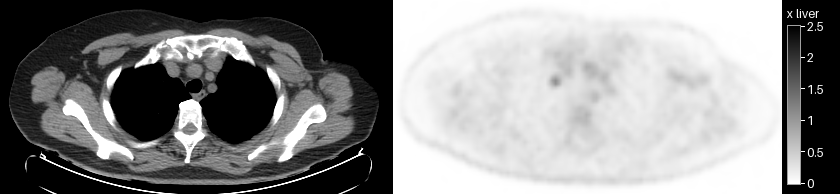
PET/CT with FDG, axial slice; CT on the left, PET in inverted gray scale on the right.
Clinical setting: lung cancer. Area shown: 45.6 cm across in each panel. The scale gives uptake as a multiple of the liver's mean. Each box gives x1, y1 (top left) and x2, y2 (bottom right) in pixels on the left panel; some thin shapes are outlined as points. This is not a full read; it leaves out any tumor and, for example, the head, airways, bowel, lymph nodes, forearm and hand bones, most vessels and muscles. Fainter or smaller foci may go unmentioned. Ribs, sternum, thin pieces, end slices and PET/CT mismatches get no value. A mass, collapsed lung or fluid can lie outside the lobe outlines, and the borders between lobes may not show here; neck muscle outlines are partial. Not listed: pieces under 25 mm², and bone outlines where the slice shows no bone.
Thoracic level.
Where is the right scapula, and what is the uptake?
Outline 67,99 72,99 83,109 97,132 128,148 132,157 119,151 111,151 107,157 101,157 97,152 96,141 82,123 75,116 64,113 62,108; mean uptake 0.3 times the liver's.
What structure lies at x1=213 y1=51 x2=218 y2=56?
Left clavicle.
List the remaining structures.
Right upper lobe: x1=112 y1=64 x2=189 y2=139; mean uptake 0.3 times the liver's
Left upper lobe: x1=201 y1=58 x2=274 y2=142; mean uptake 0.2 times the liver's
Left deep back muscles: x1=194 y1=140 x2=217 y2=159; mean uptake 0.3 times the liver's
Vertebrae (parts of two levels): x1=182 y1=100 x2=197 y2=105 and x1=175 y1=105 x2=204 y2=162; mean uptake 0.6 times the liver's
Right clavicle: x1=166 y1=49 x2=181 y2=59
Right deep back muscles: x1=160 y1=140 x2=185 y2=158; mean uptake 0.4 times the liver's
Sternum: x1=172 y1=35 x2=220 y2=57
Left ribs: x1=233 y1=39 x2=252 y2=64 and x1=267 y1=68 x2=279 y2=86 and x1=273 y1=97 x2=282 y2=123
Right ribs: x1=136 y1=49 x2=158 y2=67 and x1=107 y1=68 x2=120 y2=88 and x1=104 y1=101 x2=113 y2=125 and x1=135 y1=142 x2=156 y2=147
Left scapula: outline 317,103 323,107 325,117 320,122 308,125 305,135 293,148 291,156 281,159 284,146 272,144 249,157 254,150 271,139 282,140 281,137; mean uptake 0.3 times the liver's